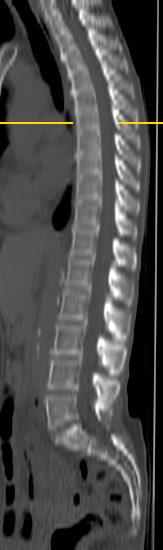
Sagittal CT along the spine; the yellow line, broken over the vertebra, marks the level of the next picture.
Level: T7.
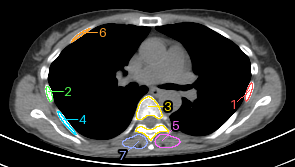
CT, axial slice, soft-tissue window.
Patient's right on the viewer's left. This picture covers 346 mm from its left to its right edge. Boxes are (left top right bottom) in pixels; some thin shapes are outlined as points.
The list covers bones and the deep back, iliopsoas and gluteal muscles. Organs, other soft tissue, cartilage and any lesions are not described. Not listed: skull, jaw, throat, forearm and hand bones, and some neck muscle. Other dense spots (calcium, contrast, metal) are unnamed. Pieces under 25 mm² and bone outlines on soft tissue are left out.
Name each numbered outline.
1: left 6th rib
2: right 6th rib
3: T7 vertebra
4: right 7th rib
5: left deep back muscles
6: right 3rd rib
7: right deep back muscles
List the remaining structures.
Left 3rd rib: (210 27 228 37)
Left 4th rib: (241 46 251 56)
Left 5th rib: (251 64 256 74)
Left 7th rib: (208 113 236 137)
Right 4th rib: (48 51 58 62)
Right 5th rib: (41 67 47 79)
Right 8th rib: (122 118 135 135)
Sternum: (139 17 160 25)
Left scapula: (226 96 269 132)
Right scapula: (31 109 79 142)